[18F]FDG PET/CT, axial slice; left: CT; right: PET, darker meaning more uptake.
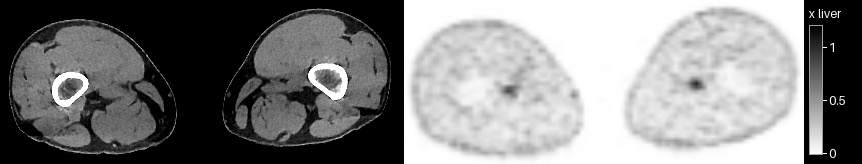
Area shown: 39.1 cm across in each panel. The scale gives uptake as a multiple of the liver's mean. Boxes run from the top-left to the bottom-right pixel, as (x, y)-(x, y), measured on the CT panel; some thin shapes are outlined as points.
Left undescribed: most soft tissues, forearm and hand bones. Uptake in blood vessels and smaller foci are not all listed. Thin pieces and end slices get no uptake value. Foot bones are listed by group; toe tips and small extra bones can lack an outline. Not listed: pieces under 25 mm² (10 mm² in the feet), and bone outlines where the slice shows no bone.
Thighs.
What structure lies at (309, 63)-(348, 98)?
Left femur, mean uptake 0.1 times the liver's.
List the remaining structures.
Right femur: (51, 70)-(88, 106); mean uptake 0.1 times the liver's